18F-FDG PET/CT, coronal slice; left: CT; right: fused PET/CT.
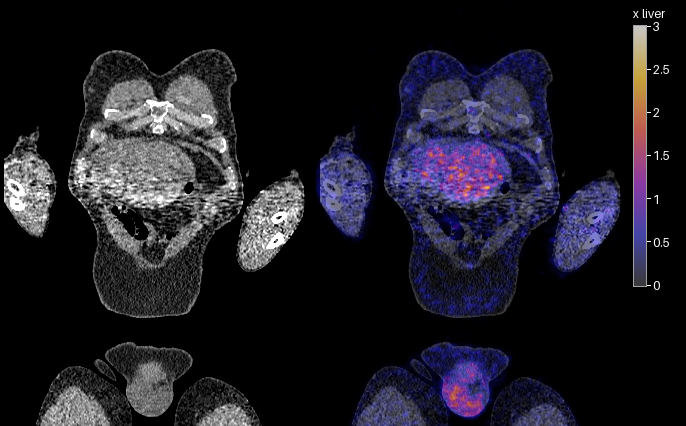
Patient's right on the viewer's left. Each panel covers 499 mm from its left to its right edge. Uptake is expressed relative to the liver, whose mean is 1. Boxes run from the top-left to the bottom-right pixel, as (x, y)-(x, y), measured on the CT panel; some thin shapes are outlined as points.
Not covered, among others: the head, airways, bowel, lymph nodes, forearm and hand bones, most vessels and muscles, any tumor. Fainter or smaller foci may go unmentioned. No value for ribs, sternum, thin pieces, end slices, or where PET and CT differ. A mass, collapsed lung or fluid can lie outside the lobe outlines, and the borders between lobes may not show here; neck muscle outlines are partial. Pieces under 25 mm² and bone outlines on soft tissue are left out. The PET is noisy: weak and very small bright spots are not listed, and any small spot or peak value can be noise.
The plane lies in the front part of the trunk.
The liver is at (91, 142)-(195, 208), mean uptake on this slice 0.9 times the whole liver's mean. Stomach with its contents, (182, 180)-(198, 197), about 0.1 x liver. The sternum is at (149, 100)-(168, 132). Right rib: (91, 130)-(93, 137). The left rib is at (204, 116)-(211, 122).